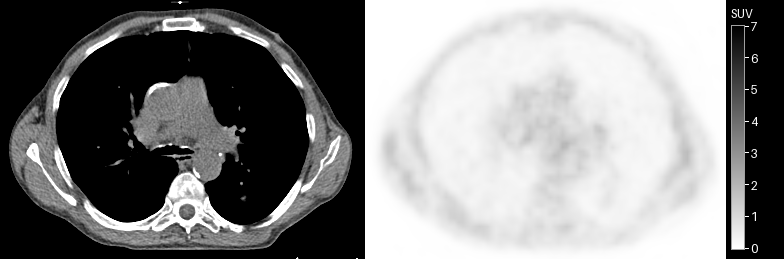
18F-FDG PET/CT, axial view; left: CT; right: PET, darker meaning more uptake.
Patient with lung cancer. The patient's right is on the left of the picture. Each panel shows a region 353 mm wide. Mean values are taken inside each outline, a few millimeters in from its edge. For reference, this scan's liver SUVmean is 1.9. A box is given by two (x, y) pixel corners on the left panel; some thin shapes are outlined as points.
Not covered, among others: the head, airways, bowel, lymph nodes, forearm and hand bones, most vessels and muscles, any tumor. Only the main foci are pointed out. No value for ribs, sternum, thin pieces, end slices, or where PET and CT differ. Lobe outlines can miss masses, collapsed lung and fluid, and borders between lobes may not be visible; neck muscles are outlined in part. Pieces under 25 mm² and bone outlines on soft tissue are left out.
Thoracic level.
Structures:
- Left lower lobe: (205, 155)-(301, 223); SUVmean 0.4, well below the liver
- Right lower lobe: outline (170, 158) (177, 165) (177, 172) (170, 179) (163, 204) (157, 211) (130, 221) (105, 214) (130, 208) (161, 178)
- Left upper lobe: (188, 33)-(307, 164); SUVmean 0.3, well below the liver
- Right upper lobe: (56, 31)-(190, 212) and (127, 125)-(133, 138); SUVmean 0.3, well below the liver
- Aorta: (148, 85)-(180, 117) and (193, 150)-(221, 181); SUVmean 1.1, below the liver
- Pulmonary artery: (165, 76)-(227, 147); SUVmean 1.1, below the liver
- Left deep back muscles: (193, 227)-(220, 241); SUVmean 0.9
- Right deep back muscles: (150, 225)-(183, 241); SUVmean 0.8
- Left scapula: outline (338, 137) (339, 143) (333, 159) (321, 169) (310, 187) (302, 190) (303, 186) (316, 175) (321, 160) (327, 154) (331, 143)
- Right scapula: outline (33, 143) (38, 148) (39, 159) (45, 171) (59, 189) (75, 200) (74, 204) (59, 193) (41, 166) (29, 157) (27, 150)
- Sternum: (162, 17)-(198, 30)
- Vertebrae (parts of two levels): (168, 173)-(203, 197) and outline (184, 201) (200, 202) (201, 211) (220, 229) (211, 231) (198, 221) (173, 221) (163, 229) (153, 229) (156, 222) (173, 212) (174, 204) and (181, 222)-(193, 232); SUVmean 0.9
- Right ribs: (84, 35)-(116, 58) and (53, 79)-(67, 110) and (56, 148)-(72, 187) and outline (167, 198) (171, 203) (170, 211) (147, 229) (105, 226) (85, 207) (87, 204) (114, 221) (137, 222) (158, 212)
- Left ribs: (234, 28)-(267, 47) and (282, 64)-(303, 87) and (307, 115)-(314, 141) and outline (298, 181) (300, 184) (297, 194) (289, 206) (269, 224) (254, 227) (263, 224) (270, 218) (268, 215) (278, 207) and outline (207, 198) (213, 210) (221, 218) (231, 224) (241, 225) (243, 229) (233, 231) (228, 226) (216, 222) (204, 209) (204, 202)